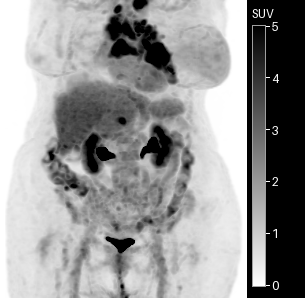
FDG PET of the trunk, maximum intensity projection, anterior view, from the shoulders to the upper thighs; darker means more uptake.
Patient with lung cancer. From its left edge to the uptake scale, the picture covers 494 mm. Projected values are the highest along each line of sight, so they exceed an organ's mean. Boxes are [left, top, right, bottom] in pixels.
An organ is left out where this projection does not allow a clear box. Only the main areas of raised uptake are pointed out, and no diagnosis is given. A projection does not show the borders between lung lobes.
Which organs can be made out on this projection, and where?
[{"structure": "liver", "location": "[54, 81, 151, 163]", "uptake": "projected value about SUV 3.2"}, {"structure": "spleen", "location": "[142, 97, 187, 122]", "uptake": "projected value about SUV 2.6"}, {"structure": "left kidney", "location": "[144, 122, 178, 176]", "uptake": "peak above SUV 5, the top of the scale"}, {"structure": "right kidney", "location": "[78, 127, 110, 181]", "uptake": "peak above SUV 5, the top of the scale"}, {"structure": "urinary bladder", "location": "[102, 234, 136, 253]", "uptake": "peak above SUV 5, the top of the scale"}]
An area of increased uptake lies in the chest, left of the midline, covering [137, 22, 170, 72]; peak above SUV 5, the top of the scale. An area of increased uptake lies in the chest, covering [104, 13, 139, 58]; peak above SUV 5, the top of the scale. There is a focus of increased uptake in the lower neck or upper chest, left of the midline (peak above SUV 5, the top of the scale), at [132, 0, 147, 10]. There is a focus of increased uptake over the liver (peak above SUV 5, the top of the scale), at [118, 118, 124, 121]. There is a focus of increased uptake in the chest, right of the midline (peak above SUV 5, the top of the scale), at [113, 5, 121, 13].
Further increased uptake at [47, 149, 54, 160] and [69, 183, 77, 188] (highest among them: peak above SUV 5, the top of the scale) lies outside the named organs, though on this projection it may overlap them.